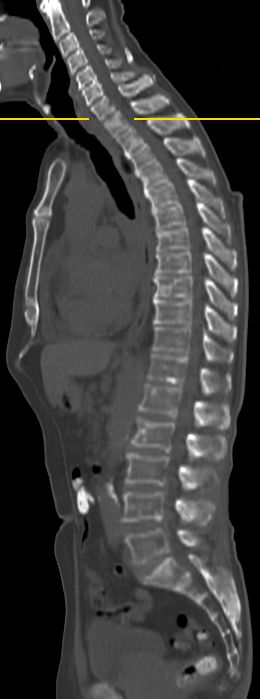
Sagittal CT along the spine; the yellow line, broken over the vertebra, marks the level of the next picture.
The line crosses the T1 vertebral body.
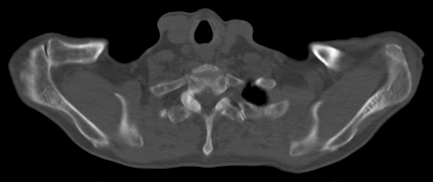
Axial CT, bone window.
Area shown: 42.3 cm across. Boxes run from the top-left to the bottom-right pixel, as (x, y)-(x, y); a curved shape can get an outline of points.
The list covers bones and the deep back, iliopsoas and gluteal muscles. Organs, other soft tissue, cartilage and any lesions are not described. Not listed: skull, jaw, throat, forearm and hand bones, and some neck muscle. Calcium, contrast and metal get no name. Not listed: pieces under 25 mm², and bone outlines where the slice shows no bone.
| Structure | Location |
|---|---|
| part of C7 | (191, 64)-(218, 72) |
| T1 vertebra | (181, 76)-(227, 112) |
| part of T2 | (214, 98)-(243, 121) and (168, 105)-(189, 123) and (202, 116)-(212, 154) |
| left 1st rib | (254, 77)-(276, 89) and (228, 76)-(243, 84) |
| left 2nd rib | (240, 100)-(288, 118) |
| right 1st rib | (150, 79)-(184, 95) |
| right 2nd rib | (161, 110)-(167, 116) |
| left clavicle | (312, 44)-(350, 71) |
| right clavicle | (47, 40)-(104, 66) |
| left scapula | outline (388, 44) (397, 45) (406, 62) (410, 79) (406, 94) (368, 116) (351, 138) (336, 149) (321, 149) (320, 143) (299, 156) (293, 156) (290, 153) (291, 141) (309, 129) (312, 121) (310, 108) (314, 103) (324, 99) (317, 112) (318, 140) (324, 142) (344, 127) (385, 82) (381, 52) |
| right scapula | outline (40, 46) (45, 49) (55, 86) (108, 136) (107, 144) (95, 145) (66, 113) (40, 103) (28, 94) (23, 74) (29, 71) (32, 50) and (114, 92)-(142, 145) |
| left deep back muscles | (215, 119)-(243, 147) |
| right deep back muscles | (172, 117)-(202, 147) |